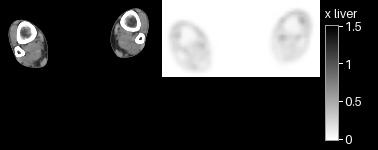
PET/CT with FDG, transverse slice; CT on the left, PET in inverted gray scale on the right.
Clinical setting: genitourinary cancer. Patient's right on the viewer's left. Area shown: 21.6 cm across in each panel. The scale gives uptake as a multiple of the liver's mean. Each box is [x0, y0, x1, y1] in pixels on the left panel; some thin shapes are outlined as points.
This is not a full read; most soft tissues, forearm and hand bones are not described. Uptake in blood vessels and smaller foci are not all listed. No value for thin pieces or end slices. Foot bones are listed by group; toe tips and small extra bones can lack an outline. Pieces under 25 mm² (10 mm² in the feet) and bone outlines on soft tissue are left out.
The slice passes through the lower legs.
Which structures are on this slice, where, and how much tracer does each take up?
[{"structure": "left fibula", "location": "[135, 33, 143, 43]"}, {"structure": "right fibula", "location": "[14, 46, 24, 57]"}, {"structure": "left tibia", "location": "[120, 10, 140, 31]", "uptake": "mean uptake 0.1 times the liver's"}, {"structure": "right tibia", "location": "[17, 21, 36, 44]", "uptake": "mean uptake 0.1 times the liver's"}]